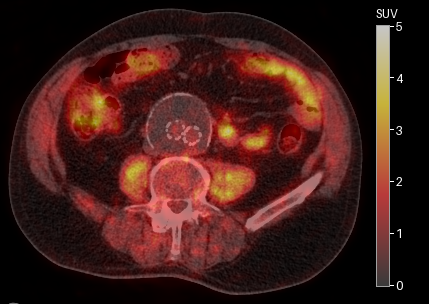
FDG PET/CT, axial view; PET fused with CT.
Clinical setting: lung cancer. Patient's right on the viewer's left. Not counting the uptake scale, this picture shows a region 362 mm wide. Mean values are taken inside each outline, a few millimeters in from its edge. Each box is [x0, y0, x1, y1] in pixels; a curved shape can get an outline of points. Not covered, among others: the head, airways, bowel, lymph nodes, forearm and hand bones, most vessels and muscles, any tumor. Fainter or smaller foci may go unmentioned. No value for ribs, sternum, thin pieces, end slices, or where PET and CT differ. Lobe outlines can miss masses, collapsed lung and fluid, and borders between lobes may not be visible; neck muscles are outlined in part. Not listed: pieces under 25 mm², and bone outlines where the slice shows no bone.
Level of the iliac crests.
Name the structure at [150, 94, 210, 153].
Aorta, SUVmean 0.8.
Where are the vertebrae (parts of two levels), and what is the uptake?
Outline 166,158 187,158 202,167 208,176 204,198 220,212 183,218 179,229 179,252 174,258 171,258 169,216 163,214 156,226 159,231 154,231 150,215 125,209 151,200 151,172 and [158, 216, 168, 231]; SUVmean 1.6.
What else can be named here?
Right deep back muscles: [105, 217, 169, 263]; SUVmean 1.2
Left psoas: [211, 164, 252, 200]; SUVmean 2.6
Inferior vena cava: [144, 141, 158, 153]
Left ilium: outline 318,172 322,172 319,183 302,202 254,231 246,228 246,221 258,210 287,195; SUVmean 1.0
Right psoas: [122, 154, 150, 198]; SUVmean 2.7
Left deep back muscles: [185, 219, 244, 267]; SUVmean 0.9